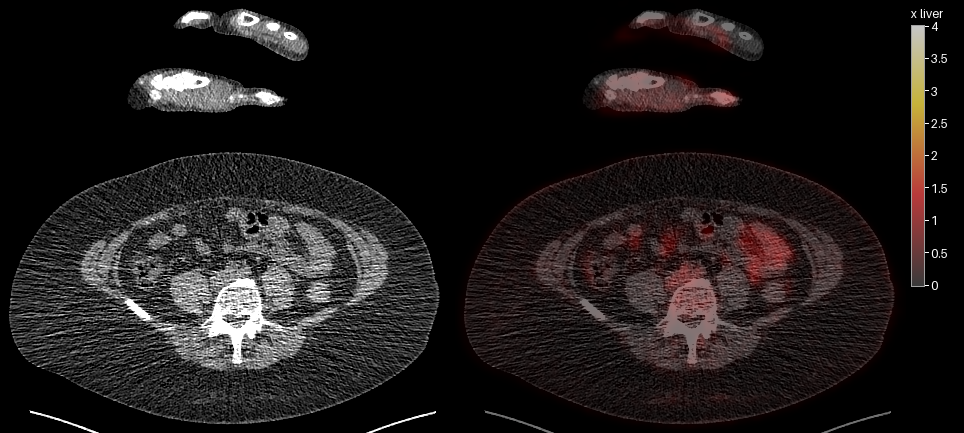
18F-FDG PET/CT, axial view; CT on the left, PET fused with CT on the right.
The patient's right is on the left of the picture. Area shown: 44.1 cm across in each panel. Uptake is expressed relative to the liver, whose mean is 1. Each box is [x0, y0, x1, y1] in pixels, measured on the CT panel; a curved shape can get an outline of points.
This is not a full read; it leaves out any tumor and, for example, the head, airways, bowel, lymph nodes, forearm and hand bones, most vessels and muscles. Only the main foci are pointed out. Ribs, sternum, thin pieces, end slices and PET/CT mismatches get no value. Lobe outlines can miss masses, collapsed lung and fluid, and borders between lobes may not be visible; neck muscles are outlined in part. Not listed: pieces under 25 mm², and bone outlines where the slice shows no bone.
Lower abdomen, at the iliac crests.
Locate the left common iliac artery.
At [241, 264, 251, 274].
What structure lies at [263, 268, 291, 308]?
Left psoas muscle, about 0.1 x liver.
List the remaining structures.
Right psoas muscle: [172, 272, 211, 313]; about 0.1 x liver
Left common iliac vein: [229, 271, 242, 279]
Left paraspinal muscles: [245, 329, 300, 367]; about 0.2 x liver
Right common iliac artery: [225, 260, 237, 273]
Vertebra: outline 239,279 253,282 259,294 262,316 279,326 264,323 252,335 245,332 240,340 240,361 235,362 231,336 213,333 201,324 211,317 220,291; about 0.5 x liver
Right iliac bone: [125, 299, 150, 320]
Right common iliac vein: [211, 271, 227, 287]
Right paraspinal muscles: [172, 331, 231, 367]; about 0.2 x liver